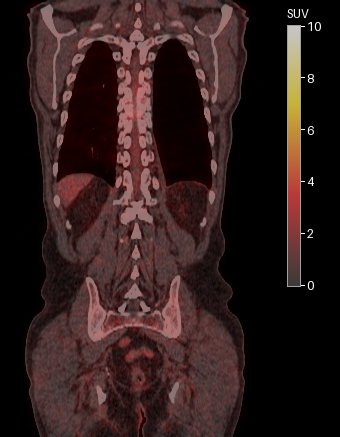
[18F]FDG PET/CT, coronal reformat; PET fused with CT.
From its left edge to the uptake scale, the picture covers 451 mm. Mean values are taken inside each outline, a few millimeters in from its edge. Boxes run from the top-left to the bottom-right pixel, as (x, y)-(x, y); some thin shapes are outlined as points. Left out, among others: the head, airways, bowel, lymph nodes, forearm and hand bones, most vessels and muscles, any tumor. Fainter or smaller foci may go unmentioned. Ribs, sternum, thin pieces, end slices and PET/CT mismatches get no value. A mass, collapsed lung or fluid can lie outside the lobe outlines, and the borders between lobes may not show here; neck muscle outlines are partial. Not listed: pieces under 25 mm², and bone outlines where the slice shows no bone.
The plane lies in the back part of the trunk.
Liver (58, 173)-(91, 205): SUVmean about 1.9. Left lower lobe (153, 66)-(210, 185): SUVmean about 0.3. Right lower lobe (58, 64)-(116, 185): SUVmean about 0.7. Left upper lobe, (154, 41)-(192, 76), SUVmean about 0.4. Right upper lobe, (78, 41)-(113, 74), SUVmean about 0.7. The left deep back muscles are at (140, 214)-(177, 292) and (142, 0)-(161, 35), SUVmean about 0.8. Right deep back muscles (92, 216)-(130, 297) and (113, 0)-(134, 37): SUVmean about 0.8. Left gluteus maximus, (182, 313)-(235, 436), SUVmean about 0.8. Right gluteus maximus (34, 313)-(86, 436): SUVmean about 0.7. Left gluteus medius (178, 283)-(198, 329): SUVmean about 0.9. The right gluteus medius is at (70, 283)-(88, 333), SUVmean about 0.8. The left ilium is at (162, 276)-(180, 337), SUVmean about 1.6. Left ischium: (168, 383)-(177, 402). Right ilium, (86, 278)-(105, 340), SUVmean about 1.4. The right ischium is at (96, 386)-(105, 404). Sacrum, (100, 302)-(166, 337), SUVmean about 1.5. The left scapula is at outline (223, 6) (229, 6) (231, 10) (227, 22) (213, 39) (216, 53) (217, 85) (216, 98) (212, 100) (211, 98) (215, 91) (215, 69) (211, 39) (209, 37) (199, 37) (195, 28) (199, 30) (200, 34) (204, 32) (205, 34) (214, 34) (219, 27), SUVmean about 1.1. Right scapula, outline (45, 6) (50, 6) (51, 8) (51, 20) (56, 32) (67, 34) (70, 30) (73, 30) (67, 37) (59, 39) (58, 52) (55, 56) (55, 108) (52, 106) (54, 87) (53, 58) (57, 50) (57, 39) (49, 31) (42, 18) (41, 9), SUVmean about 0.9. Vertebrae (parts of 17 levels) (135, 4)-(139, 10) and (134, 19)-(141, 27) and (154, 24)-(158, 29) and (129, 30)-(143, 40) and (116, 36)-(134, 53) and (137, 38)-(153, 53) and (121, 53)-(130, 63) and (140, 53)-(145, 63) and (123, 71)-(129, 85) and (139, 71)-(144, 85) and (123, 88)-(131, 102) and (137, 88)-(146, 102) and (123, 105)-(132, 119) and (136, 105)-(146, 117) and (123, 120)-(131, 132) and (137, 120)-(145, 132) and (123, 137)-(130, 147) and (139, 137)-(145, 145) and (123, 150)-(129, 166) and (140, 150)-(147, 164) and (140, 169)-(150, 196) and (123, 171)-(131, 196) and (113, 191)-(127, 203) and (146, 191)-(155, 205) and (125, 201)-(147, 220) and (120, 214)-(124, 222) and (148, 214)-(152, 222) and (131, 223)-(139, 237) and (132, 246)-(139, 258) and (131, 266)-(138, 278) and (125, 283)-(139, 297): SUVmean about 1.4. Right ribs: (91, 24)-(101, 29) and (99, 36)-(116, 42) and (78, 38)-(92, 48) and (113, 53)-(120, 59) and (72, 54)-(83, 65) and (117, 68)-(124, 78) and (66, 73)-(75, 85) and (118, 83)-(123, 95) and (63, 92)-(70, 102) and (117, 99)-(123, 112) and (60, 111)-(66, 125) and (118, 114)-(122, 128) and (57, 133)-(62, 145) and (118, 133)-(123, 143) and (117, 152)-(121, 162) and (53, 161)-(57, 175) and (115, 176)-(120, 185) and (54, 195)-(59, 205) and (66, 219)-(70, 228). Left ribs at (172, 23)-(182, 27) and (178, 34)-(192, 44) and (154, 36)-(167, 44) and (187, 51)-(198, 61) and (148, 53)-(153, 61) and (144, 68)-(150, 78) and (196, 69)-(203, 82) and (145, 83)-(149, 95) and (201, 88)-(207, 100) and (146, 99)-(149, 110) and (203, 109)-(209, 123) and (146, 114)-(151, 127) and (208, 131)-(213, 145) and (146, 133)-(150, 143) and (148, 152)-(153, 160) and (211, 159)-(216, 173) and (152, 178)-(158, 188) and (209, 191)-(214, 202) and (201, 218)-(204, 224).